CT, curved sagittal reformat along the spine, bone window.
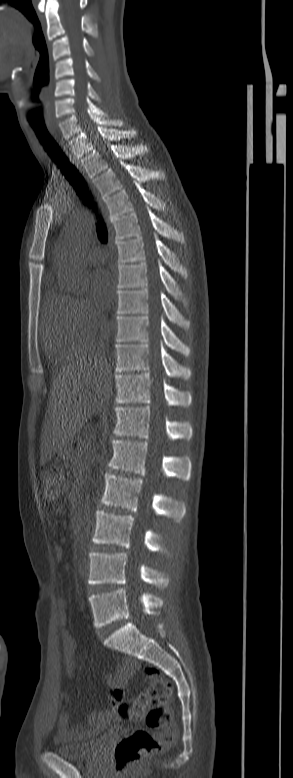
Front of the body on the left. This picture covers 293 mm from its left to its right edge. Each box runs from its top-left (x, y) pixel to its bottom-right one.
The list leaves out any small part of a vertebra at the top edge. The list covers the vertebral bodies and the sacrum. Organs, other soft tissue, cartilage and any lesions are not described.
C2: (45, 0) to (63, 39) (cut by the top edge). C3 at (53, 38) to (69, 57). C4 at (56, 59) to (72, 75). C5 at (56, 80) to (74, 95). C6: (56, 99) to (72, 115). C7 at (61, 119) to (78, 135). T1 at (70, 134) to (90, 156). The T2 vertebra is at (83, 154) to (105, 174). The T3 vertebra is at (95, 171) to (120, 193). T4: (106, 192) to (131, 217). T5 at (113, 216) to (139, 237). The T6 vertebra is at (118, 239) to (144, 261). The T7 vertebra is at (118, 265) to (146, 285). T8 at (118, 291) to (147, 313). T9 at (117, 316) to (147, 341). The T10 vertebra is at (117, 344) to (147, 369). T11 at (117, 375) to (149, 402). T12: (115, 408) to (149, 437). L1: (111, 441) to (146, 472). L2 at (103, 476) to (140, 510). L3: (95, 511) to (132, 545). L4 at (90, 553) to (126, 582). The L5 vertebra is at (91, 591) to (128, 626). The sacrum and coccyx are at (104, 623) to (191, 768).